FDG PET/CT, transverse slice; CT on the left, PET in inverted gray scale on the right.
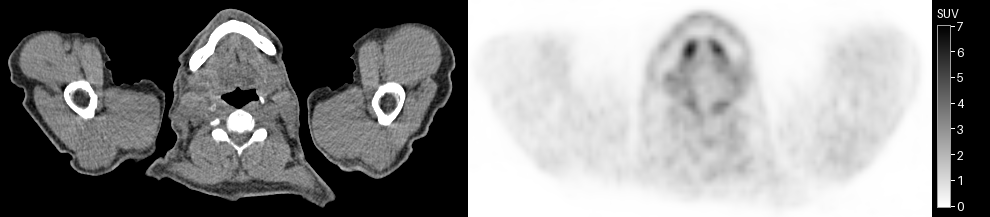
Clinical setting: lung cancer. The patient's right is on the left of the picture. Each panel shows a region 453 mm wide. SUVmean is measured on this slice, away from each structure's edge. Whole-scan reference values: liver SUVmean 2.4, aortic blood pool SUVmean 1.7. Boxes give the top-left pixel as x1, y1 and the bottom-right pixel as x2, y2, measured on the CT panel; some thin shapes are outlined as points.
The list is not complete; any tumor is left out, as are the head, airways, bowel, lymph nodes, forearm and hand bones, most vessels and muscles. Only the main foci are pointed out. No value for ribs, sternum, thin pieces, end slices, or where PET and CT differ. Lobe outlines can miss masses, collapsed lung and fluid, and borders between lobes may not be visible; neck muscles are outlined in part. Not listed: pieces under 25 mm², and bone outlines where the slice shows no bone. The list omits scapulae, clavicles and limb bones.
Level of the middle cervical spine.
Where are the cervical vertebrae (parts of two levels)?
At x1=230 y1=109 x2=250 y2=131 and x1=211 y1=120 x2=218 y2=125 and x1=213 y1=129 x2=227 y2=140 and x1=250 y1=129 x2=266 y2=142 and x1=234 y1=144 x2=246 y2=153.
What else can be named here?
Left paraspinal muscles (part): x1=251 y1=155 x2=258 y2=165
Focal uptake at the level of the middle of the neck, over 4 cm in front of the spine, at x1=214 y1=40 x2=229 y2=64: SUV up to 6.5 here. There is a focus of increased uptake at the level of the middle of the neck, over 4 cm in front of the spine, near the midline (SUV up to 5.7 here), at x1=241 y1=40 x2=259 y2=63. There is a focus of increased uptake at the level of the middle of the neck, right of the midline, in front of the spine (SUV up to 3.7 here), at x1=219 y1=100 x2=226 y2=108. Focal uptake at the level of the middle of the neck, left of the midline, next to the spine, at x1=247 y1=103 x2=259 y2=109: SUV up to 3.6 here.